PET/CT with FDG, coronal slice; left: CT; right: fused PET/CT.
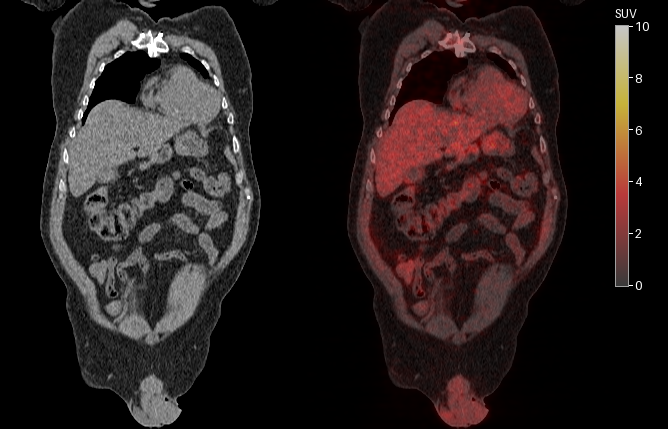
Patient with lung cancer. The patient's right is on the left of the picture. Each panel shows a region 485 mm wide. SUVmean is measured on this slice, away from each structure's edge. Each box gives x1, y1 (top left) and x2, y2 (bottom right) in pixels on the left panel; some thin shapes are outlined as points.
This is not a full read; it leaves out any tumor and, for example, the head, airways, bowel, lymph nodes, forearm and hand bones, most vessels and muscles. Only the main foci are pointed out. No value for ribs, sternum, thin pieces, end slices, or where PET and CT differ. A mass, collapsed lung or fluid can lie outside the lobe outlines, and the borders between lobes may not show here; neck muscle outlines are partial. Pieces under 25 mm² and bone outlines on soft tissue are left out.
The plane lies in the front part of the trunk.
| Structure | Location | Uptake |
|---|---|---|
| gallbladder | x1=98 y1=169 x2=116 y2=183 | mean SUV 1.4 |
| liver | x1=68 y1=99 x2=188 y2=196 | mean SUV 2.5 |
| lower lobe of the right lung | x1=82 y1=109 x2=89 y2=123 | - |
| middle lobe of the right lung | x1=88 y1=77 x2=141 y2=108 | mean SUV 0.6 |
| upper lobe of the left lung | outline 181,54 188,54 197,60 198,63 204,67 207,73 206,78 195,66 190,65 | - |
| upper lobe of the right lung | x1=96 y1=51 x2=159 y2=81 | mean SUV 0.5 |
| stomach with its contents | x1=174 y1=131 x2=207 y2=156 and x1=138 y1=144 x2=172 y2=171 | mean SUV 2.1; within 1 cm of its outline or inside it: SUV up to 4.1 here |
| heart muscle | x1=191 y1=86 x2=218 y2=115 | mean SUV 2.5 |
| right atrium | x1=142 y1=96 x2=151 y2=104 | - |
| right ventricle | x1=151 y1=67 x2=211 y2=121 | mean SUV 1.7 |
| sternum | x1=136 y1=32 x2=167 y2=55 | - |
| right ribs | x1=114 y1=51 x2=122 y2=57 and x1=99 y1=64 x2=103 y2=70 and x1=90 y1=79 x2=94 y2=87 and x1=83 y1=96 x2=87 y2=104 and x1=77 y1=109 x2=81 y2=117 and x1=70 y1=127 x2=74 y2=138 and x1=63 y1=150 x2=67 y2=162 and x1=59 y1=180 x2=62 y2=186 | - |
| left ribs | x1=187 y1=47 x2=192 y2=53 and x1=201 y1=60 x2=208 y2=68 and x1=213 y1=75 x2=218 y2=85 and x1=222 y1=97 x2=226 y2=108 and x1=228 y1=114 x2=232 y2=123 and x1=232 y1=137 x2=237 y2=153 | - |